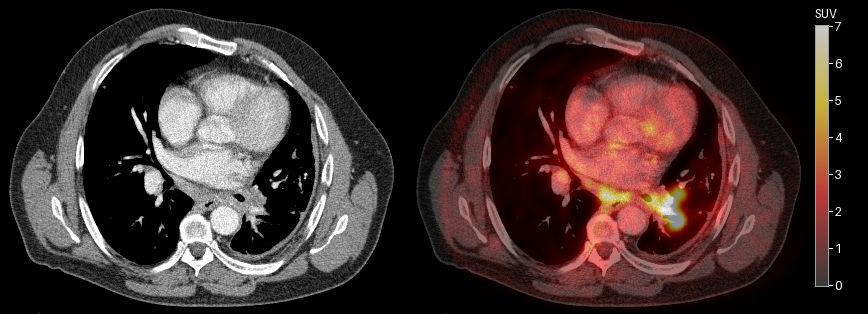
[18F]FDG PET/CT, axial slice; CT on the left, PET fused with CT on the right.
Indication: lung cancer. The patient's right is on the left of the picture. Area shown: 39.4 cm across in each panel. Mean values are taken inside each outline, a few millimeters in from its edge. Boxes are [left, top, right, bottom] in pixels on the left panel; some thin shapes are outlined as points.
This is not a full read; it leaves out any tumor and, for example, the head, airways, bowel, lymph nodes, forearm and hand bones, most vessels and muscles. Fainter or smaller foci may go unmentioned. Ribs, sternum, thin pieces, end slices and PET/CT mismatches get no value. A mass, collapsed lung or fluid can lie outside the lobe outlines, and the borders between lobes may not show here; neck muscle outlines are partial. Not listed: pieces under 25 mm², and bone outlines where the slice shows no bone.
The slice passes through the chest.
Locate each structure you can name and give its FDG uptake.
[{"structure": "left lower lobe", "location": "outline 248,222 251,244 255,239 253,235 263,240 282,238 257,253 249,252 248,246 242,249 243,252 232,248 231,241 243,223 242,230 245,230 and [282, 212, 298, 229]"}, {"structure": "right lower lobe", "location": "[87, 181, 185, 263]", "uptake": "SUVmean 0.4"}, {"structure": "right middle lobe", "location": "[83, 44, 212, 199]", "uptake": "SUVmean 0.6"}, {"structure": "left upper lobe", "location": "[255, 81, 314, 214]", "uptake": "SUVmean 0.8"}, {"structure": "myocardium", "location": "outline 261,84 274,84 283,90 288,98 289,117 279,145 263,159 253,160 247,152 262,146 275,131 280,114 275,98 271,94 258,97 239,122 226,122 220,117 246,92", "uptake": "SUVmean 2.0"}, {"structure": "left atrium", "location": "[180, 144, 245, 185]", "uptake": "SUVmean 2.4"}, {"structure": "right atrium", "location": "[155, 90, 200, 145]", "uptake": "SUVmean 2.4"}, {"structure": "left ventricle", "location": "[218, 95, 279, 151]", "uptake": "SUVmean 2.5"}, {"structure": "right ventricle", "location": "[187, 70, 260, 117]", "uptake": "SUVmean 1.6"}, {"structure": "aorta", "location": "[210, 206, 239, 234] and [198, 126, 215, 140]", "uptake": "SUVmean 2.2"}, {"structure": "left deep back muscles", "location": "[203, 263, 239, 286]", "uptake": "SUVmean 0.9"}, {"structure": "right deep back muscles", "location": "[158, 264, 191, 285]", "uptake": "SUVmean 1.3"}, {"structure": "left scapula", "location": "[311, 215, 347, 252]"}, {"structure": "right scapula", "location": "[51, 197, 78, 241]"}, {"structure": "sternum", "location": "[197, 34, 233, 54]"}, {"structure": "vertebrae (parts of two levels)", "location": "[181, 223, 211, 243] and [183, 249, 192, 259] and [203, 249, 211, 257] and [183, 257, 212, 274]"}, {"structure": "right ribs", "location": "[93, 53, 122, 88] and [76, 137, 83, 168] and outline 79,198 82,198 88,207 102,238 103,248 109,254 96,243 87,228 79,205 and [155, 242, 183, 271]"}, {"structure": "left ribs", "location": "[279, 72, 291, 83] and [315, 107, 328, 142] and [323, 157, 332, 185] and [306, 195, 325, 239] and outline 214,241 224,255 240,263 260,266 282,262 269,273 243,273 217,257 212,249"}]
A focus of increased uptake lies in the chest, left of the midline, next to the left upper lobe, at [234, 185, 280, 231]; peak above SUV 7, the top of the scale. Focal uptake in the chest, near the midline, next to the left atrium, at [178, 179, 226, 222]: peak above SUV 7, the top of the scale. Focal uptake in the chest, right of the midline, at [151, 170, 159, 180]: peak SUV 3.6 in this picture. There is a focus of increased uptake in the chest, right of the midline (peak SUV 3.4 in this picture), at [161, 155, 175, 174]. Focal uptake in the chest, near the midline, next to a right rib and the spine, at [183, 243, 189, 251]: peak SUV 3.2 in this picture. At the edge of a vertebra, degenerative change or muscle can take up FDG; infection, inflammation or a tumor can look the same.